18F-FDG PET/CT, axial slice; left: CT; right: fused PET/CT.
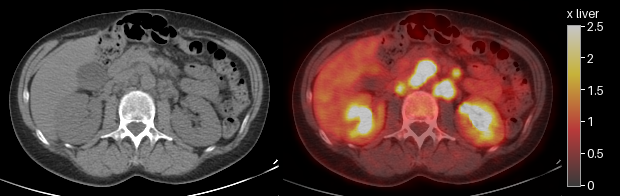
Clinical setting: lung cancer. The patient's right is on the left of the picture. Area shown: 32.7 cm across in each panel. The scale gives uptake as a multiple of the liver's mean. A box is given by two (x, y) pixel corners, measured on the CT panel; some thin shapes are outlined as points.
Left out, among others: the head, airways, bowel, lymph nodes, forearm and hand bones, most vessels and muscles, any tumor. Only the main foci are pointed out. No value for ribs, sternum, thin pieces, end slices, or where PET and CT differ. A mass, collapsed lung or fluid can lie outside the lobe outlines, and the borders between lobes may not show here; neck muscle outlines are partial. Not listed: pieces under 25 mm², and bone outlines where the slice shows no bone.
Abdominal level.
On this slice:
- Gallbladder: (76, 62)-(106, 88); mean uptake 0.8 times the liver's
- Left kidney: (173, 95)-(220, 144); mean uptake 1.6 times the liver's
- Right kidney: (56, 94)-(101, 142); mean uptake 2.1 times the liver's
- Liver: (30, 35)-(99, 139); here 1.0 times the whole liver's mean
- Pancreas: (126, 49)-(150, 61)
- Aorta: (141, 76)-(155, 88)
- Inferior vena cava: (115, 71)-(129, 80)
- Left deep back muscles: (141, 140)-(194, 172); mean uptake 0.5 times the liver's
- Right deep back muscles: (77, 141)-(132, 174); mean uptake 0.4 times the liver's
- Left psoas: (157, 101)-(169, 129); mean uptake 0.3 times the liver's
- Right psoas: (104, 99)-(115, 128); mean uptake 0.4 times the liver's
- Vertebra: outline (135, 91) (144, 93) (151, 99) (154, 107) (152, 124) (156, 130) (171, 139) (160, 137) (152, 142) (146, 134) (136, 147) (129, 135) (120, 139) (103, 136) (119, 127) (121, 100); mean uptake 1.0 times the liver's
- Right ribs: (23, 91)-(28, 100) and (37, 130)-(47, 144)
- Left ribs: (241, 117)-(247, 131) and (206, 148)-(213, 151)
On PET there is increased uptake at (177, 103)-(209, 136), in or next to the left kidney (peak above 2.5 times the liver's mean, the top of the scale). On PET there is increased uptake at (64, 105)-(88, 133), in or next to the right kidney (peak above 2.5 times the liver's mean, the top of the scale).
There is also increased uptake at (114, 85)-(119, 91) (peak uptake 2.4 times the liver's mean), outside the named organs. Uptake is also increased at (127, 61)-(152, 86) and (151, 80)-(170, 97) (highest among them: peak above 2.5 times the liver's mean, the top of the scale).